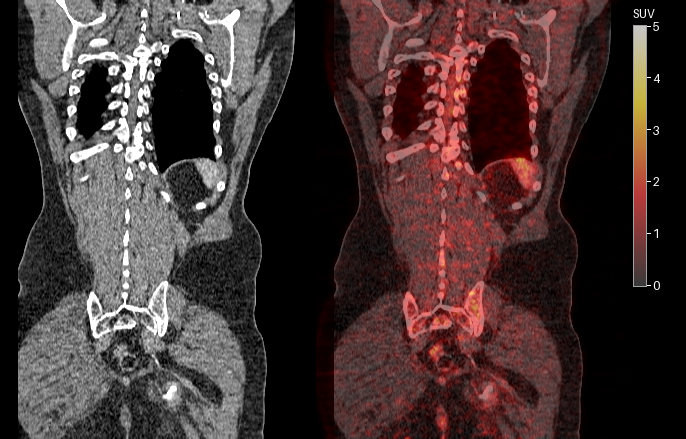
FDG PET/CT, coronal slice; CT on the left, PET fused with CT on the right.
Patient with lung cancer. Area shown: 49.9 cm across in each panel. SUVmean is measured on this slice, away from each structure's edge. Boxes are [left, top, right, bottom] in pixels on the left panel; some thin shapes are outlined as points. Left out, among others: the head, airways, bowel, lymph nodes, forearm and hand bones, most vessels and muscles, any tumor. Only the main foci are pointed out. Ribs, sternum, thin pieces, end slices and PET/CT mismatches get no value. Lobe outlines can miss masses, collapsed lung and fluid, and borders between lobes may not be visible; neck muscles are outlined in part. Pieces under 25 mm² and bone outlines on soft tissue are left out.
The plane lies in the back part of the trunk.
Lower lobe of the left lung [152, 43, 213, 170]: mean SUV 0.5. Lower lobe of the right lung, [77, 69, 109, 134], mean SUV 0.6. The upper lobe of the left lung is at [179, 41, 192, 48]. Spleen [196, 159, 217, 187]: mean SUV 2.1. Left paraspinal muscles [129, 171, 172, 305] and [146, 0, 168, 44]: mean SUV 0.9. Right paraspinal muscles, [73, 150, 123, 310] and [115, 2, 140, 52], mean SUV 0.7. Left gluteus maximus, [172, 304, 242, 438], mean SUV 0.6. Right gluteus maximus, [23, 295, 107, 438], mean SUV 0.4. The left gluteus medius is at [169, 285, 190, 316], mean SUV 0.7. Left iliac bone, [148, 281, 167, 335], mean SUV 1.9. Left ischium at [163, 385, 175, 399]. The right iliac bone is at [87, 291, 100, 324], mean SUV 1.5. The sacrum is at outline 122,295 126,295 125,303 127,306 146,308 149,314 154,317 156,331 154,333 148,329 139,318 136,318 131,310 122,307 114,316 110,316 107,319 107,331 98,337 94,337 94,323 108,311 117,310 124,303 and [113, 317, 135, 329], mean SUV 1.6. The left scapula is at outline 235,8 238,11 238,16 232,26 231,76 230,82 225,87 221,81 226,80 230,70 230,34 224,25 211,27 207,23 197,20 197,17 200,17 201,13 206,13 209,21 221,21, mean SUV 0.9. Right scapula at outline 56,0 64,0 67,12 74,21 90,23 100,17 102,13 104,15 103,20 99,23 77,26 70,57 67,60 67,68 62,67 62,60 73,26. The vertebrae (parts of 17 levels) are at [141, 9, 146, 16] and [141, 24, 144, 31] and [140, 34, 144, 42] and [133, 41, 160, 57] and [117, 53, 137, 70] and [139, 58, 151, 68] and [140, 68, 145, 82] and [122, 69, 131, 80] and [124, 84, 128, 97] and [139, 90, 142, 102] and [121, 103, 126, 115] and [136, 107, 142, 117] and [113, 120, 128, 142] and [133, 122, 142, 143] and [115, 143, 121, 151] and [126, 144, 142, 162] and [139, 161, 145, 168] and [126, 169, 132, 179] and [126, 188, 129, 198] and [126, 208, 128, 220] and [122, 231, 128, 245] and [122, 250, 128, 264] and [124, 270, 128, 275] and [124, 283, 128, 286], mean SUV 1.5. Right ribs at [90, 39, 105, 46] and [77, 53, 115, 63] and [108, 66, 118, 74] and [72, 69, 82, 78] and [112, 83, 122, 93] and [69, 86, 78, 95] and [108, 101, 120, 108] and [68, 105, 75, 117] and [102, 120, 114, 128] and [66, 128, 74, 140] and [70, 143, 107, 160]. Left ribs: [172, 30, 201, 40] and [161, 45, 168, 53] and [205, 54, 213, 65] and [154, 58, 159, 65] and [146, 69, 153, 80] and [209, 73, 217, 82] and [144, 84, 149, 97] and [212, 88, 219, 97] and [213, 103, 220, 112] and [143, 103, 147, 113] and [213, 120, 218, 132] and [143, 122, 148, 130] and [146, 141, 151, 149] and [214, 144, 220, 155] and [149, 163, 156, 173] and [218, 182, 223, 190] and [161, 191, 168, 202] and [196, 203, 204, 207].